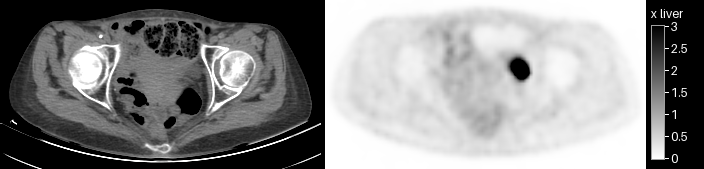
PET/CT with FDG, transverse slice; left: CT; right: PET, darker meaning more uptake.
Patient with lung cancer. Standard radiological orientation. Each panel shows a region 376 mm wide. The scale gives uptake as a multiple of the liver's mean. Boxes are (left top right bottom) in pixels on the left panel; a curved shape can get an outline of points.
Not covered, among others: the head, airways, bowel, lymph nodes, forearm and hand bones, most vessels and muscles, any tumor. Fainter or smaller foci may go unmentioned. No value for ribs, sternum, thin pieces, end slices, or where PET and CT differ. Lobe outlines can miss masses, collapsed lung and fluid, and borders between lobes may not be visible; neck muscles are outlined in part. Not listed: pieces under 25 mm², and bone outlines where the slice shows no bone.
The slice passes through the pelvis.
Outlined structures:
- Left external iliac or femoral artery: (218 32 224 38)
- Right external iliac or femoral artery: (97 32 102 37)
- Left external iliac or femoral vein: (209 36 217 43)
- Right external iliac or femoral vein: (103 35 110 42)
- Left gluteus maximus: outline 278,92 281,96 278,107 256,123 192,140 185,137 189,130 197,126; about 0.3 x liver
- Right gluteus maximus: outline 41,90 78,102 130,129 136,135 137,141 131,142 53,113 41,103; about 0.4 x liver
- Left gluteus medius: (263 58 282 96)
- Right gluteus medius: (32 41 54 91); about 0.3 x liver
- Left gluteus minimus: (254 50 270 88)
- Right gluteus minimus: outline 53,42 57,48 59,64 73,90 65,88 52,72 49,53
- Left iliopsoas muscle: (221 29 252 47); about 0.3 x liver
- Right iliopsoas muscle: (64 25 98 44); about 0.4 x liver
- Left pelvic bone around the acetabulum: (201 45 242 112); about 0.3 x liver
- Right pelvic bone around the acetabulum: (74 45 120 108); about 0.4 x liver
- Coccyx or lowest sacrum: (146 144 170 151)
- Left femur: (220 50 255 89); about 0.1 x liver
- Right femur: (68 53 101 84); about 0.2 x liver
There is also increased uptake at (184 57 204 80) (peak above the display maximum of 3 x liver).